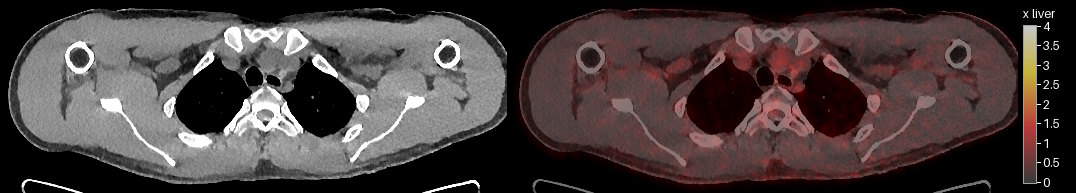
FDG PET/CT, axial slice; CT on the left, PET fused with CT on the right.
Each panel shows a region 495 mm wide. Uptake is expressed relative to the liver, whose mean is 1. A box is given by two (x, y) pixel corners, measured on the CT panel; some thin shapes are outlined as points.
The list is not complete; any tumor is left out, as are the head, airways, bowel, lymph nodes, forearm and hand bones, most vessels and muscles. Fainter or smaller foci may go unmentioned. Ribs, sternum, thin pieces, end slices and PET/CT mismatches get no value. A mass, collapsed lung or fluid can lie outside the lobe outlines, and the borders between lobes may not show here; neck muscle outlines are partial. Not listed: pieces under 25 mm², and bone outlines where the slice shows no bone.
Thoracic level.
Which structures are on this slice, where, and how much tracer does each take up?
Left upper lobe (283, 64)-(356, 136): mean uptake 0.3 times the liver's. Right upper lobe (174, 59)-(250, 133): mean uptake 0.2 times the liver's. The left deep back muscles are at (267, 131)-(298, 161), mean uptake 0.4 times the liver's. Right deep back muscles (227, 131)-(258, 161): mean uptake 0.3 times the liver's. The left clavicle is at (285, 28)-(307, 53), mean uptake 0.5 times the liver's. The right clavicle is at (224, 27)-(243, 50), mean uptake 0.4 times the liver's. The left humerus is at (434, 39)-(461, 67), mean uptake 0.1 times the liver's. Right humerus (65, 40)-(94, 73): mean uptake 0.2 times the liver's. Left scapula at outline (409, 96) (424, 97) (424, 101) (421, 106) (406, 110) (398, 124) (387, 135) (366, 145) (353, 161) (351, 159) (363, 143) (376, 139) (394, 125) (405, 109). Right scapula: outline (113, 97) (120, 102) (124, 115) (132, 123) (138, 135) (145, 142) (170, 157) (173, 160) (172, 165) (160, 153) (148, 147) (133, 132) (130, 123) (120, 113) (107, 112) (102, 107) (102, 99) (112, 99). The sternum is at (243, 28)-(284, 41). Vertebra (234, 99)-(296, 135): mean uptake 0.6 times the liver's. Right ribs at (193, 52)-(214, 73) and (164, 97)-(174, 116) and (224, 100)-(249, 134) and (178, 132)-(211, 147). Left ribs at (312, 53)-(337, 76) and (356, 95)-(368, 111) and (282, 103)-(302, 131) and (344, 125)-(360, 141).